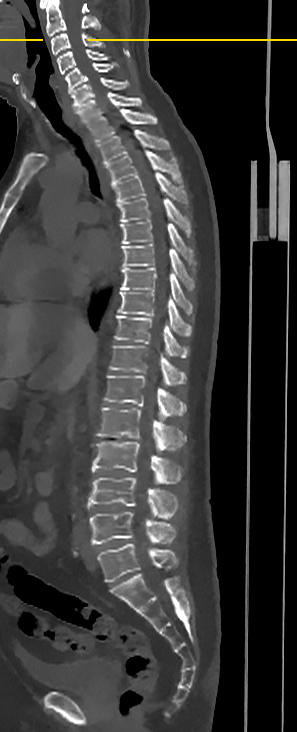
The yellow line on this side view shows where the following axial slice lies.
The line crosses the C3 vertebral body.
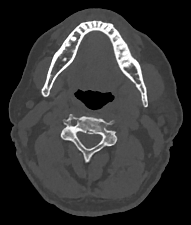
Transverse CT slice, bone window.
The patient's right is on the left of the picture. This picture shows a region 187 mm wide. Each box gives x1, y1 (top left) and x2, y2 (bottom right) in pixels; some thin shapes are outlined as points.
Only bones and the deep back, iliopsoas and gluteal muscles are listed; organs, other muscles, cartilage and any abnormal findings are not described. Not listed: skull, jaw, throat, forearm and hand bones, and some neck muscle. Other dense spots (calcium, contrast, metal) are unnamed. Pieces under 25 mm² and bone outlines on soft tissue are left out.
The C3 vertebra is at x1=59 y1=115 x2=117 y2=166.